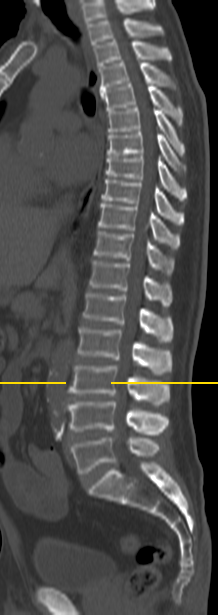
The yellow line on this side view shows where the following axial slice lies.
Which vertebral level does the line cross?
The slice is at L3.
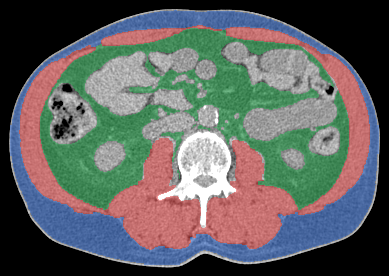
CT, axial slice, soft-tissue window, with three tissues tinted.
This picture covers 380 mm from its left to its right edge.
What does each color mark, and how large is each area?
Blue: subcutaneous fat, 147 cm²
Red: skeletal muscle, 191 cm²
Green: visceral fat, 195 cm²